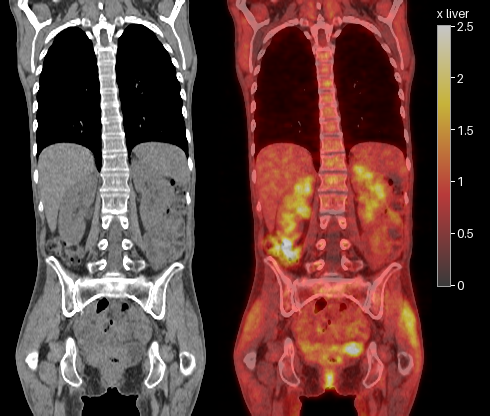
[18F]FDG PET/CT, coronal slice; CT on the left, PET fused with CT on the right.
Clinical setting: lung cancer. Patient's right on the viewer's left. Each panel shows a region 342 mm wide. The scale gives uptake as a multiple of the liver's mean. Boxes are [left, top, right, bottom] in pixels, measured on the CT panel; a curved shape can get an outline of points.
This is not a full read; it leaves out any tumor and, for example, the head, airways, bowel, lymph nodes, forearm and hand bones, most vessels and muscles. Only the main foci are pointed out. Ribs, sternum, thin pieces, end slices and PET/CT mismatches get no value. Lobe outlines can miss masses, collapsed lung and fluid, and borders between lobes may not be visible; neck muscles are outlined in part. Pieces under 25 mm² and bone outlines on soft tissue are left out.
The plane lies in the back part of the trunk.
The urinary bladder is at [130, 349, 137, 355]. Left kidney, [135, 174, 172, 226], mean uptake 1.4 times the liver's. Right kidney [59, 176, 95, 243]: mean uptake 1.5 times the liver's. The liver is at [38, 142, 94, 231], mean uptake on this slice 1.0 times the whole liver's mean. The left lower lobe is at [116, 56, 187, 153], mean uptake 0.3 times the liver's. The right lower lobe is at [36, 64, 100, 170], mean uptake 0.3 times the liver's. Left upper lobe, [117, 24, 174, 72], mean uptake 0.3 times the liver's. Right upper lobe, [37, 28, 95, 100], mean uptake 0.3 times the liver's. Spleen, [134, 142, 188, 181], mean uptake 0.9 times the liver's away from the focus. The left deep back muscles are at [104, 0, 122, 21], mean uptake 1.0 times the liver's. The right deep back muscles are at [80, 0, 98, 23], mean uptake 0.9 times the liver's. Left gluteus maximus, [170, 384, 191, 415] and [187, 305, 200, 349], mean uptake 0.8 times the liver's. The right gluteus maximus is at [22, 369, 50, 409] and outline 39,302 35,313 33,331 26,343 26,348 23,349 26,342 25,330 27,322 34,314, mean uptake 0.8 times the liver's. Left gluteus medius [166, 274, 193, 349]: mean uptake 0.9 times the liver's. Right gluteus medius [32, 268, 59, 336]: mean uptake 0.7 times the liver's. Left psoas: [130, 191, 139, 237]. The right psoas is at [87, 195, 98, 252], mean uptake 0.7 times the liver's. The left ilium is at outline 174,262 179,262 183,267 176,271 167,281 164,294 164,314 162,318 154,318 150,312 147,312 152,289 157,279, mean uptake 0.9 times the liver's. Left hip bone [144, 341, 165, 387]: mean uptake 0.7 times the liver's. Right ilium outline 48,257 53,257 57,260 63,273 70,277 75,287 75,304 78,310 71,316 65,316 62,312 62,285 55,270 46,261: mean uptake 0.9 times the liver's. The right hip bone is at [60, 337, 81, 387], mean uptake 0.7 times the liver's. The sacrum is at [76, 275, 151, 310], mean uptake 0.9 times the liver's. Left femur [180, 352, 194, 374]: mean uptake 0.4 times the liver's. The right femur is at [26, 350, 37, 370]. Left scapula outline 176,0 183,0 173,21 173,29 183,52 184,68 176,36 171,26 160,18 169,16: mean uptake 0.6 times the liver's. The right scapula is at outline 18,0 27,0 27,5 39,22 47,21 48,19 49,21 47,25 43,25 40,28 34,39 33,72 31,54 35,30 26,13 18,5, mean uptake 0.5 times the liver's. The vertebrae (parts of 17 levels) are at [99, 4, 102, 8] and [99, 15, 104, 21] and [93, 17, 122, 31] and [82, 19, 90, 25] and [107, 30, 113, 48] and [93, 32, 102, 48] and [97, 49, 115, 65] and [98, 64, 114, 78] and [99, 77, 116, 91] and [100, 90, 117, 106] and [101, 105, 120, 119] and [101, 118, 123, 136] and [102, 137, 125, 153] and [101, 154, 127, 170] and [100, 174, 128, 190] and [101, 193, 128, 213] and [102, 215, 112, 228] and [118, 215, 127, 228] and [123, 238, 132, 248] and [98, 240, 106, 248] and [123, 257, 144, 271] and [88, 259, 104, 273] and [105, 272, 118, 274], mean uptake 1.1 times the liver's. The right ribs are at outline 74,19 78,19 79,23 63,27 55,35 51,36 46,42 46,37 53,30 56,30 60,26 63,26 67,22 73,21 and [86, 32, 92, 38] and [39, 51, 45, 59] and [36, 66, 40, 74] and [34, 82, 38, 93] and [32, 101, 37, 111] and [34, 120, 36, 130] and [34, 142, 36, 155] and [34, 171, 36, 181] and [39, 202, 42, 209]. Left ribs: outline 126,17 134,17 140,21 150,22 159,30 162,36 149,29 143,23 126,21 and [115, 30, 121, 36] and [164, 45, 171, 53] and [114, 45, 115, 51] and [171, 58, 177, 66] and [176, 73, 181, 81] and [180, 90, 184, 100] and [182, 107, 186, 117] and [185, 131, 189, 141] and [188, 157, 191, 170] and [187, 193, 189, 203].
Increased uptake in or close to the left kidney lies at [148, 174, 151, 177], [158, 187, 161, 190] and [162, 193, 164, 196]; highest among them: peak uptake 2.1 times the liver's mean. Increased uptake in or close to the right kidney lies at [79, 186, 81, 190], [79, 206, 87, 211] and [86, 184, 90, 192]; brightest of these: peak uptake 2.4 times the liver's mean.
Focal uptake over the spleen, at [140, 169, 143, 171]: peak uptake 2.1 times the liver's mean.
There is increased uptake outside the named organs at [109, 375, 113, 385] (peak above 2.5 times the liver's mean, the top of the scale). Uptake is also increased at [57, 238, 78, 259] (peak above 2.5 times the liver's mean, the top of the scale).